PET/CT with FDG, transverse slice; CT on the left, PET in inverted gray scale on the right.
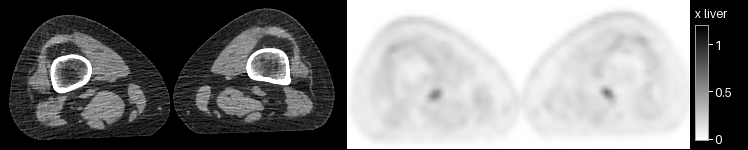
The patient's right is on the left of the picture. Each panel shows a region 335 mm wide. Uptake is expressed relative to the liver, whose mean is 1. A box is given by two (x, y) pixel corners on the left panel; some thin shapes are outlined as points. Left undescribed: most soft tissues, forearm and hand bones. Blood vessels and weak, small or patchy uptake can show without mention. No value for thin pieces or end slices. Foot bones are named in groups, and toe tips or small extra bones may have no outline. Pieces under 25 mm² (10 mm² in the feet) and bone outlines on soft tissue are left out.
Thighs.
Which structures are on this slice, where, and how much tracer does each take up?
Left femur, (246, 48)-(290, 84), about 0.1 x liver. Right femur, (50, 54)-(91, 92), about 0.1 x liver.